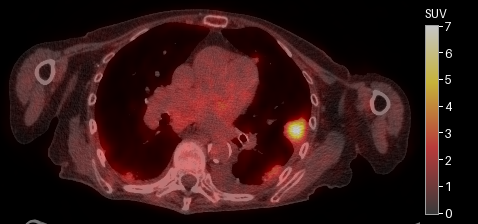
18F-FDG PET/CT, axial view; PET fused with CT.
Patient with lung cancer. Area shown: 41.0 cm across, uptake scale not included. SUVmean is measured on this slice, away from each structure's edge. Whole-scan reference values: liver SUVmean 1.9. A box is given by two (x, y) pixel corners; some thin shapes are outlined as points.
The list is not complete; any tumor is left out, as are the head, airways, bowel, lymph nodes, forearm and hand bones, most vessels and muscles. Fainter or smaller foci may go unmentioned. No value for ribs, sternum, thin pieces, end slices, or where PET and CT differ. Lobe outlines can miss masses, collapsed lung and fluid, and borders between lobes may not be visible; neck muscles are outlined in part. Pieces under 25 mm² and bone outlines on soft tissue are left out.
The slice passes through the chest.
Anatomy and uptake:
Lower lobe of the left lung: (233, 133)-(290, 181)
Lower lobe of the right lung: (110, 123)-(173, 176); mean SUV 0.7, well below the liver
Middle lobe of the right lung: (105, 93)-(147, 134)
Upper lobe of the left lung: (224, 27)-(310, 138); mean SUV 0.5, well below the liver
Upper lobe of the right lung: outline (170, 23) (196, 26) (207, 29) (207, 32) (183, 62) (173, 69) (167, 83) (156, 86) (149, 94) (125, 95) (110, 104) (104, 123) (108, 132) (118, 135) (109, 143) (96, 120) (97, 90) (108, 63) (119, 50) (143, 33); mean SUV 0.4, well below the liver
Left atrium: (194, 101)-(226, 123)
Aorta: (194, 46)-(226, 78) and (208, 139)-(232, 162); mean SUV 1.5, below the liver
Pulmonary artery: outline (237, 56) (246, 56) (255, 64) (256, 80) (250, 88) (244, 91) (219, 89) (179, 103) (167, 111) (156, 111) (160, 101) (221, 81); mean SUV 1.5, below the liver
Left paraspinal muscles: (191, 196)-(215, 209)
Right paraspinal muscles: (156, 193)-(181, 206)
Left humerus: (370, 90)-(390, 115); mean SUV 0.4
Right humerus: (35, 59)-(54, 84); mean SUV 0.5
Left scapula: (271, 171)-(302, 201)
Right scapula: (98, 175)-(111, 191)
Sternum: (203, 15)-(227, 26)
Vertebrae (parts of two levels): outline (179, 147) (180, 161) (198, 161) (201, 152) (204, 158) (203, 183) (215, 193) (216, 202) (191, 189) (197, 178) (189, 172) (179, 178) (183, 188) (156, 194) (174, 180) (174, 155) and (184, 198)-(190, 209)
Right ribs: (130, 29)-(146, 40) and (103, 53)-(113, 62) and (94, 73)-(101, 82) and (88, 93)-(95, 105) and (90, 119)-(95, 132) and (97, 150)-(104, 166) and outline (171, 168) (173, 171) (172, 179) (155, 191) (137, 192) (125, 189) (125, 186) (155, 184)
Left ribs: (277, 41)-(290, 55) and (302, 72)-(312, 83) and (311, 93)-(318, 105) and (310, 116)-(315, 129) and (299, 143)-(307, 157) and (277, 167)-(290, 185) and (204, 173)-(252, 200)
Focal uptake in the chest, left of the midline, next to the upper lobe of the left lung, at (286, 117)-(306, 142): peak above the display maximum of SUV 7. Focal uptake in the chest, left of the midline, next to a left rib, at (268, 167)-(278, 176): SUV up to 2.9 here.